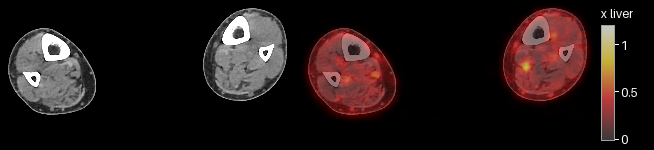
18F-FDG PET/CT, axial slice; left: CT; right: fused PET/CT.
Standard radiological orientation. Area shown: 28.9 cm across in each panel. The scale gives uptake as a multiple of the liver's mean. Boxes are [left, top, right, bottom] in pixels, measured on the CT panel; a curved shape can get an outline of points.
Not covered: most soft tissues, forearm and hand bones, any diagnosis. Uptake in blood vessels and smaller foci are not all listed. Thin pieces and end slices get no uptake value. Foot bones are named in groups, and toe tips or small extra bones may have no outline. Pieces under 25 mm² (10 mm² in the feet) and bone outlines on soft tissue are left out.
The slice passes through the lower legs.
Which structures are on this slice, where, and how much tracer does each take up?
Left fibula at [260, 43, 274, 59]. Right fibula at [23, 71, 39, 86]. Left tibia, [223, 16, 250, 44], mean uptake 0.1 times the liver's. Right tibia, [40, 33, 70, 59], mean uptake 0.1 times the liver's.